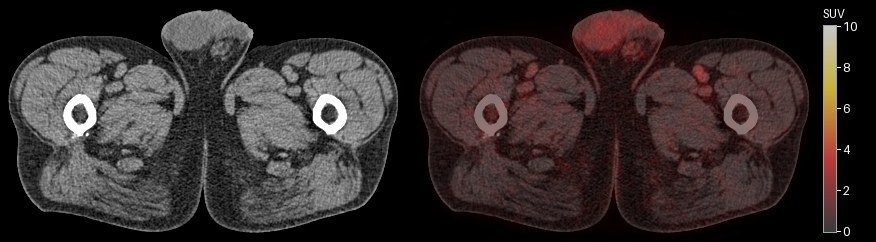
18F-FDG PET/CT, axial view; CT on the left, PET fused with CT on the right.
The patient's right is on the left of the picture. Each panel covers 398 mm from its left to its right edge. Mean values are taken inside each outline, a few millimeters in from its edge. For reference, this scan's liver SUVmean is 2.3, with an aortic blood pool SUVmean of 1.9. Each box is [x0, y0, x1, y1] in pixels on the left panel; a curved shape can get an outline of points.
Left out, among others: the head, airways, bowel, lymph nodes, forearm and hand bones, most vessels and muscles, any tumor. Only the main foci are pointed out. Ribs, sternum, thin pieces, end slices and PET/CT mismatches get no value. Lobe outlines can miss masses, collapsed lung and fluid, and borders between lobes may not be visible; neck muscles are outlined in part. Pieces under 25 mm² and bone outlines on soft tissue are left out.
Level of the upper thighs, below the pelvic bones.
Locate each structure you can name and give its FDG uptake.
[{"structure": "left gluteus maximus", "location": "[249, 153, 354, 214]", "uptake": "mean SUV 0.5"}, {"structure": "right gluteus maximus", "location": "[52, 153, 160, 215]", "uptake": "mean SUV 0.5"}, {"structure": "left femur", "location": "[313, 94, 346, 134]", "uptake": "mean SUV 0.8"}, {"structure": "right femur", "location": "[63, 94, 95, 135]", "uptake": "mean SUV 0.9"}]